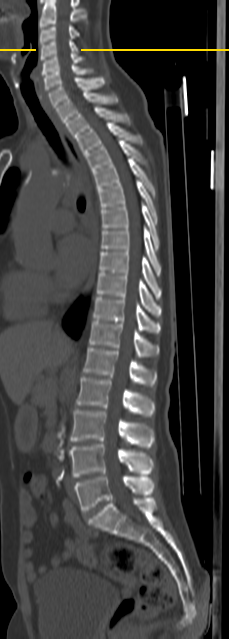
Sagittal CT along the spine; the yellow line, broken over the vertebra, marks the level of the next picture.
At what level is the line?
The line runs through the body of C4.
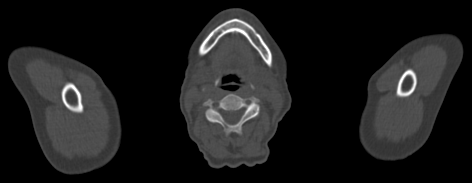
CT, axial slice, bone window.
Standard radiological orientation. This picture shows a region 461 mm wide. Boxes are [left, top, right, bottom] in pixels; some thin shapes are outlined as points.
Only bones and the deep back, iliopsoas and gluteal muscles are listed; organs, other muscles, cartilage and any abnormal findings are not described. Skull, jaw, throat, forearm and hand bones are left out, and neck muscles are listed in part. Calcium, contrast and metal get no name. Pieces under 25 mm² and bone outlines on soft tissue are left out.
Structures:
- C4: [204, 94, 258, 133]
- Left humerus: [396, 69, 417, 97]
- Right humerus: [61, 82, 83, 113]